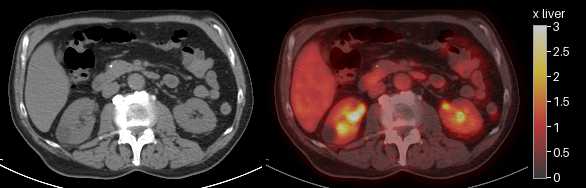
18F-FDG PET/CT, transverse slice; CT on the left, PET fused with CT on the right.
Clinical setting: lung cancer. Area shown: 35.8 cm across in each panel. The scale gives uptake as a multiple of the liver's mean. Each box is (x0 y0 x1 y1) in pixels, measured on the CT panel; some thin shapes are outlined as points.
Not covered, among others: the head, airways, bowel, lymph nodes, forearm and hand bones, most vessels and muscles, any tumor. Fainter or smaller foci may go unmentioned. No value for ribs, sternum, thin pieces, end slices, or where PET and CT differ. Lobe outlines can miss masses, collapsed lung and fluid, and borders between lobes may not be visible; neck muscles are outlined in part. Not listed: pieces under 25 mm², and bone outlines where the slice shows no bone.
Abdomen.
Gallbladder at (56 51 62 59). The left kidney is at (173 97 216 133), mean uptake 1.2 times the liver's. The right kidney is at (56 97 94 143), mean uptake 1.5 times the liver's. Liver (25 42 70 132): here 1.1 times the whole liver's mean. The pancreas is at (106 60 132 78), mean uptake 0.6 times the liver's. Aorta (128 73 144 89): mean uptake 0.8 times the liver's. Inferior vena cava: (102 82 119 96). The left deep back muscles are at (142 139 199 167), mean uptake 0.4 times the liver's. Right deep back muscles, (75 141 130 168), mean uptake 0.3 times the liver's. Left psoas (158 105 173 131): mean uptake 0.2 times the liver's. Right psoas, (100 105 112 132), mean uptake 0.3 times the liver's. The vertebrae (parts of two levels) are at (120 94 146 113) and outline 124,119 125,123 130,121 146,123 126,125 125,129 129,132 125,136 124,142 119,143 118,140 120,135 117,132 111,133 122,128 123,124 121,120 and (144 129 155 142) and (125 134 149 164). Right ribs at (20 103 25 115) and (46 140 58 147). The left ribs are at (238 90 242 101) and (224 128 232 134).
Increased uptake in or close to the left kidney lies at (177 104 181 107) and (191 112 198 120); highest among them: peak uptake 2.9 times the liver's mean. Increased uptake in or close to the right kidney lies at (72 124 81 133) and (80 106 98 121); brightest of these: peak over 3 x liver, where the scale ends.